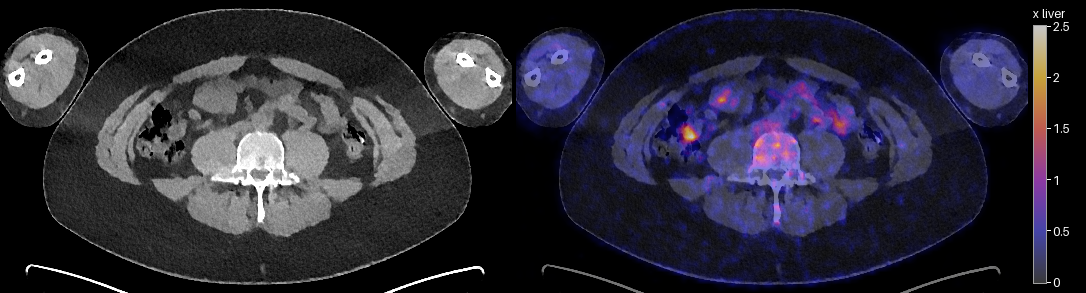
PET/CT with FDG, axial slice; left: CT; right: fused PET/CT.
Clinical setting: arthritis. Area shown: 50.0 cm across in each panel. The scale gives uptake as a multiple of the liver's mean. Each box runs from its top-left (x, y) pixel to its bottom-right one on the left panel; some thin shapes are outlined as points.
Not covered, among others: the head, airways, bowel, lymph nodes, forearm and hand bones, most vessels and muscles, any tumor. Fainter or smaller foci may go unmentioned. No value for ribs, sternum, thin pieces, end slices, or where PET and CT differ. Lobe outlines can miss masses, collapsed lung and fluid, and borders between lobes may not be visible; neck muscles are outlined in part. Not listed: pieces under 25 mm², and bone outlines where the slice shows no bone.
Abdominal level.
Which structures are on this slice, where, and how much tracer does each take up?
Outlined structures:
Aorta: (262, 117) to (269, 124)
Left deep back muscles: (268, 186) to (328, 234); mean uptake 0.2 times the liver's
Right deep back muscles: (189, 186) to (256, 231); mean uptake 0.2 times the liver's
Left psoas: (284, 130) to (325, 175); mean uptake 0.2 times the liver's
Right psoas: (194, 130) to (234, 171); mean uptake 0.2 times the liver's
Vertebra: outline (249, 134) (274, 135) (283, 149) (284, 170) (297, 180) (292, 184) (278, 182) (264, 186) (261, 194) (263, 220) (260, 223) (256, 189) (240, 179) (229, 184) (216, 177) (235, 167) (239, 143); mean uptake 0.8 times the liver's